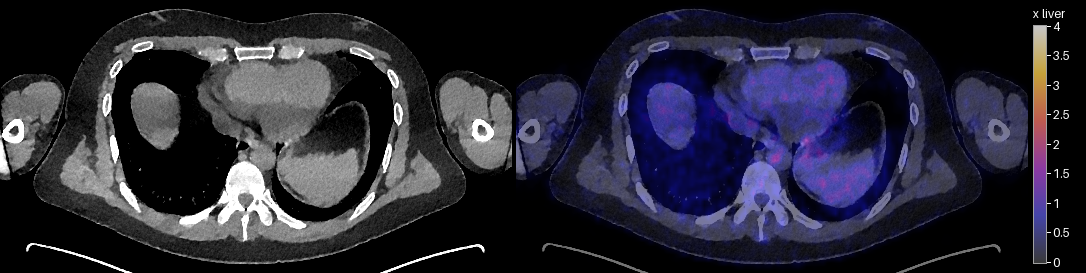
18F-FDG PET/CT, axial view; CT on the left, PET fused with CT on the right.
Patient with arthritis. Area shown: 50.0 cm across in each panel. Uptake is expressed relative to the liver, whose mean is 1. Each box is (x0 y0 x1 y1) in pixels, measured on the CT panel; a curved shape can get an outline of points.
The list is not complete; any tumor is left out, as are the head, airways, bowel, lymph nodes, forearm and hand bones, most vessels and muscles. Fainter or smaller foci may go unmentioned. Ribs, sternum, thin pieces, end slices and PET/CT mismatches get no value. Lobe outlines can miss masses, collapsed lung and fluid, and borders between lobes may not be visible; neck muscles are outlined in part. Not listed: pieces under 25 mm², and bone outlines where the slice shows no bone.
Lower chest and upper abdomen.
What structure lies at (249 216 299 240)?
Left deep back muscles, mean uptake 0.3 times the liver's.
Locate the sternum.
At (234 47 274 60).
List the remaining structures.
Left humerus: (473 118 493 142); mean uptake 0.2 times the liver's
Right deep back muscles: (191 216 240 237); mean uptake 0.3 times the liver's
Right atrium: (201 96 242 120)
Vertebrae (parts of two levels): (218 163 272 226) and (242 218 246 239); mean uptake 0.7 times the liver's
Myocardium: (257 61 330 140); mean uptake 0.6 times the liver's
Left lower lobe: outline 368,98 392,103 393,119 383,159 367,193 354,206 332,219 302,220 288,214 276,199 273,178 296,203 321,210 334,209 361,185 370,168 375,139 373,111; mean uptake 0.2 times the liver's
Right middle lobe: (112 49 206 97); mean uptake 0.3 times the liver's
Right ventricle: (224 62 302 114); mean uptake 0.8 times the liver's
Stomach: (284 140 300 156) and (315 131 320 137)
Left upper lobe: (336 55 392 102); mean uptake 0.2 times the liver's
Aorta: (249 146 275 168); mean uptake 1.0 times the liver's
Left ribs: (351 47 373 58) and (388 70 397 88) and (394 104 402 124) and (383 144 390 172) and outline 266,190 276,206 292,218 306,224 307,227 295,228 278,218 275,211 263,199 and (349 193 373 218)
Spleen: (279 149 360 206); mean uptake 0.8 times the liver's
Liver: (129 81 183 157); mean uptake on this slice 0.8 times the whole liver's mean
Right ribs: (132 41 151 51) and (111 61 122 77) and (103 95 110 115) and (111 135 117 161) and (120 182 139 211) and (221 192 227 202) and (180 207 213 223)
Right lower lobe: (112 91 237 214); mean uptake 0.5 times the liver's
Left ventricle: (277 69 323 123); mean uptake 0.9 times the liver's
Inferior vena cava: (212 114 240 136)
Right humerus: (1 120 23 143); mean uptake 0.2 times the liver's